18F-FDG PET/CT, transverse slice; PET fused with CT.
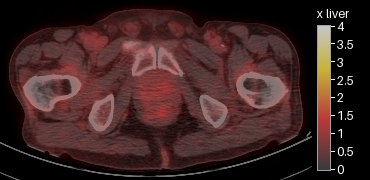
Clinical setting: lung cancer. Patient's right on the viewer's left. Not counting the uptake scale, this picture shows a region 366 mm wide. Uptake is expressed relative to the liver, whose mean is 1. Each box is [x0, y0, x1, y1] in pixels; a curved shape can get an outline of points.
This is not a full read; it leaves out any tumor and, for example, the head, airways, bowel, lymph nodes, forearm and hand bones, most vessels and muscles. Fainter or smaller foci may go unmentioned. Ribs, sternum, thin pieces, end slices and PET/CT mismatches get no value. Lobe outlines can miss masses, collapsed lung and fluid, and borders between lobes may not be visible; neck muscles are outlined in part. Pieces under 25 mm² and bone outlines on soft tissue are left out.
Pelvic level.
Right femoral artery: [85, 37, 94, 47]. The right femoral vein is at [95, 38, 103, 45]. The left gluteus maximus is at [176, 112, 287, 156], mean uptake 0.3 times the liver's. Right gluteus maximus, [31, 119, 146, 155], mean uptake 0.4 times the liver's. Left iliopsoas, [230, 47, 251, 70], mean uptake 0.4 times the liver's. The right iliopsoas is at [61, 43, 83, 68], mean uptake 0.5 times the liver's. Left ischium [199, 95, 227, 127]: mean uptake 0.4 times the liver's. The left pubic bone is at [158, 44, 182, 76], mean uptake 0.6 times the liver's. The right pubic bone is at [123, 41, 155, 75], mean uptake 0.6 times the liver's. Right ischium, [89, 95, 113, 131], mean uptake 0.6 times the liver's. Left femur [236, 71, 286, 108]: mean uptake 0.3 times the liver's. Right femur, [24, 74, 81, 110], mean uptake 0.3 times the liver's.